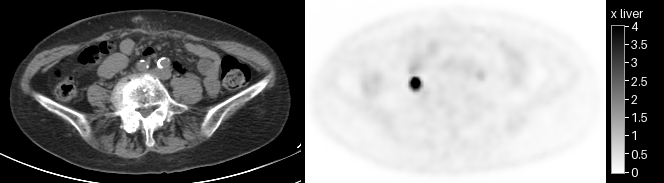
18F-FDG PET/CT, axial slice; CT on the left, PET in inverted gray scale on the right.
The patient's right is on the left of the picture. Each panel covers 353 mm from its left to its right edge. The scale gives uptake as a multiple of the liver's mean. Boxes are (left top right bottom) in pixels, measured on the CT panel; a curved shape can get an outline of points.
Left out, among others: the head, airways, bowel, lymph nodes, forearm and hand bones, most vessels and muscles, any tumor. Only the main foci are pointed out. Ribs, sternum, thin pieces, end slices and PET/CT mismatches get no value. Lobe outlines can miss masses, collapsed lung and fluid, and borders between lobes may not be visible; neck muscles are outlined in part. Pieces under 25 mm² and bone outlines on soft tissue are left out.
Lower abdomen, at the iliac crests.
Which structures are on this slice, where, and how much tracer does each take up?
Anatomy and uptake:
- Left common iliac artery: (157 57 169 68)
- Right common iliac artery: (137 60 148 70)
- Left iliac vein: (147 68 169 76)
- Left deep back muscles: (156 122 198 152); mean uptake 0.3 times the liver's
- Right deep back muscles: (90 129 143 157); mean uptake 0.3 times the liver's
- Left psoas: (171 78 200 102); mean uptake 0.3 times the liver's
- Right psoas: (87 85 108 108); mean uptake 0.3 times the liver's
- Left ilium: outline 265,79 267,82 259,92 232,106 211,134 205,133 202,125 210,110; mean uptake 0.4 times the liver's
- Right ilium: outline 37,94 82,115 89,133 83,135 69,120 48,109 37,100
- Vertebrae (parts of two levels): (114 78 186 145) and (114 88 122 99) and (127 120 137 132); mean uptake 0.4 times the liver's
There is increased uptake at (104 77 115 90) (peak above 4 times the liver's mean, the top of the scale).